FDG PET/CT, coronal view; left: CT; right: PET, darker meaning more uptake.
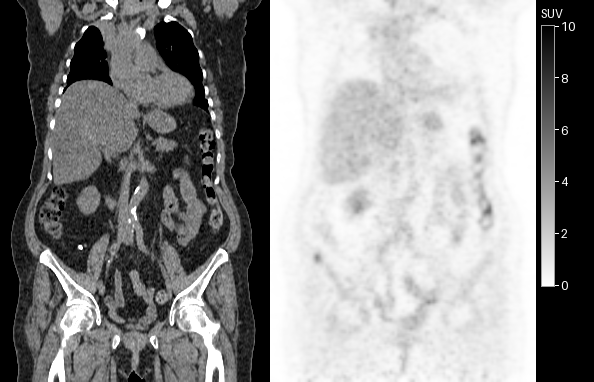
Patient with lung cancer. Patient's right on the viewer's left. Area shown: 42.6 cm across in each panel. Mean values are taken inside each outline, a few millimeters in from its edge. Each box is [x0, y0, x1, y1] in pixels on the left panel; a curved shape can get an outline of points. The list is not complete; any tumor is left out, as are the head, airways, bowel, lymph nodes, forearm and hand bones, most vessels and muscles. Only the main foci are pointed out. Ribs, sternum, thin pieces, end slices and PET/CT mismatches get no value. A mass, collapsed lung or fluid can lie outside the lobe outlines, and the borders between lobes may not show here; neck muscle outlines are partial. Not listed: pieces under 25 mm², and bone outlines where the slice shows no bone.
The plane lies in the middle of the trunk.
[{"structure": "urinary bladder", "location": "[129, 318, 148, 329]", "uptake": "peak SUV 3.1 in this picture"}, {"structure": "right kidney", "location": "[76, 185, 99, 214]", "uptake": "SUVmean about 2.9, above the liver"}, {"structure": "liver", "location": "[51, 81, 141, 184]", "uptake": "SUVmean about 2.2"}, {"structure": "right lower lobe", "location": "[97, 75, 110, 83] and [67, 77, 71, 85]"}, {"structure": "right middle lobe", "location": "[68, 67, 97, 81] and [103, 69, 107, 76]"}, {"structure": "left upper lobe", "location": "[153, 22, 208, 109]", "uptake": "SUVmean about 0.4, well below the liver"}, {"structure": "right upper lobe", "location": "[70, 26, 107, 76]", "uptake": "SUVmean about 0.5, well below the liver"}, {"structure": "pancreas", "location": "[155, 139, 176, 151]", "uptake": "SUVmean about 0.9, below the liver"}, {"structure": "stomach", "location": "[146, 112, 175, 132]", "uptake": "SUVmean about 2.4, similar to the liver"}, {"structure": "left thyroid lobe", "location": "[139, 0, 152, 10]", "uptake": "SUVmean about 1.4, below the liver"}, {"structure": "right thyroid lobe", "location": "[126, 0, 138, 12]", "uptake": "SUVmean about 1.4, below the liver"}, {"structure": "myocardium", "location": "outline 162,71 178,73 189,82 189,98 183,104 173,108 160,108 147,98 146,94 161,103 173,103 185,93 184,84 173,76 163,76 153,80 153,77", "uptake": "SUVmean about 1.1, below the liver"}, {"structure": "right atrium", "location": "outline 111,73 117,75 130,88 143,95 142,100 134,102 120,89 114,87 109,78", "uptake": "SUVmean about 1.9, similar to the liver"}, {"structure": "left ventricle", "location": "[146, 77, 184, 102]", "uptake": "SUVmean about 1.6, below the liver"}, {"structure": "right ventricle", "location": "[143, 97, 149, 102]"}, {"structure": "aorta", "location": "[111, 30, 141, 85] and [127, 178, 147, 224]", "uptake": "SUVmean about 1.7, below the liver"}, {"structure": "left common iliac artery", "location": "[135, 225, 145, 250]"}, {"structure": "left iliac artery", "location": "[163, 272, 171, 287]"}, {"structure": "right iliac artery", "location": "[113, 242, 120, 248] and [106, 253, 112, 263] and [97, 281, 102, 287]"}, {"structure": "right common iliac artery", "location": "[129, 227, 133, 235]"}, {"structure": "left common iliac vein", "location": "[125, 234, 132, 244]"}, {"structure": "left external iliac vein", "location": "[166, 288, 171, 297]"}, {"structure": "right iliac vein", "location": "[98, 285, 104, 295] and [109, 245, 116, 252]"}, {"structure": "right common iliac vein", "location": "[119, 230, 126, 241]"}, {"structure": "inferior vena cava", "location": "[118, 176, 128, 227] and [128, 99, 136, 108] and [122, 161, 126, 168]", "uptake": "SUVmean about 1.5, below the liver"}, {"structure": "portal and splenic vein", "location": "[151, 140, 157, 145]"}, {"structure": "pulmonary artery", "location": "[134, 45, 156, 68]", "uptake": "SUVmean about 1.5, below the liver"}, {"structure": "left gluteus medius", "location": "[218, 262, 234, 310]", "uptake": "SUVmean about 0.9"}, {"structure": "right gluteus medius", "location": "[32, 272, 49, 317]", "uptake": "SUVmean about 1.0"}, {"structure": "left gluteus minimus", "location": "[205, 273, 219, 312]", "uptake": "SUVmean about 0.8"}, {"structure": "right gluteus minimus", "location": "[47, 270, 63, 315]", "uptake": "SUVmean about 0.9"}, {"structure": "left iliopsoas", "location": "[161, 245, 213, 291] and [196, 337, 204, 347]", "uptake": "SUVmean about 1.0"}, {"structure": "right iliopsoas", "location": "outline 102,238 107,240 102,265 94,283 93,291 86,291 76,284 62,269 59,262 63,262 65,266 76,272 85,272 92,247 and [65, 339, 75, 349]", "uptake": "SUVmean about 1.0"}, {"structure": "left ilium and acetabulum", "location": "outline 220,247 225,251 227,259 215,268 204,286 200,296 203,304 201,306 188,304 180,312 176,312 173,315 173,323 171,325 169,316 172,301 177,294 192,285 202,273 207,271 212,258", "uptake": "SUVmean about 1.4"}, {"structure": "left inferior pubic (ischiopubic) ramus", "location": "[149, 335, 157, 347]"}, {"structure": "right ilium and acetabulum", "location": "outline 45,249 49,249 56,263 76,285 93,296 99,311 100,319 98,325 97,318 84,308 70,308 66,304 68,296 56,273 40,261 40,255", "uptake": "SUVmean about 1.6"}, {"structure": "right inferior pubic (ischiopubic) ramus", "location": "[113, 335, 119, 347]"}, {"structure": "left clavicle", "location": "[158, 0, 170, 8]"}, {"structure": "right clavicle", "location": "[106, 0, 116, 8]"}, {"structure": "left femur", "location": "[178, 305, 223, 381]", "uptake": "SUVmean about 0.8"}, {"structure": "right femur", "location": "outline 71,305 85,305 88,307 93,321 89,329 76,330 64,343 62,350 64,381 48,381 51,363 61,347 63,336 63,331 60,327 61,320 67,307", "uptake": "SUVmean about 0.9"}, {"structure": "right ribs", "location": "[101, 13, 112, 20] and [82, 26, 87, 33] and [71, 43, 75, 48] and [66, 60, 69, 66] and [64, 75, 65, 81] and [59, 88, 63, 94] and [55, 99, 58, 108] and [50, 120, 53, 128] and [48, 150, 50, 158] and [47, 172, 50, 179]"}, {"structure": "left ribs", "location": "[164, 17, 174, 21] and [188, 30, 192, 36] and [198, 51, 201, 57] and [202, 69, 204, 78] and [205, 86, 208, 94] and [207, 99, 211, 106] and [210, 112, 214, 119] and [216, 129, 219, 138] and [217, 154, 220, 162] and [215, 176, 218, 183]"}]
On PET there is increased uptake at [87, 204, 90, 209], in or next to the right kidney (peak SUV 4.1 in this picture).
Focal uptake in the lower neck, right of the midline, next to the right thyroid lobe, at [122, 0, 123, 5]: peak SUV 3.1 in this picture.
Further areas of uptake in the abdomen or pelvis: [201, 135, 212, 143] and [213, 206, 220, 214]; brightest of these: peak SUV 5.6 in this picture.